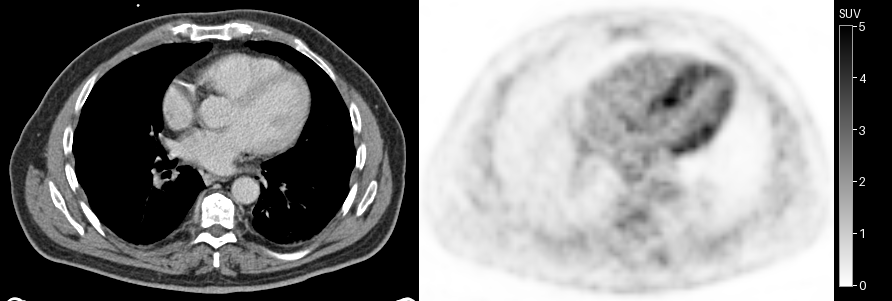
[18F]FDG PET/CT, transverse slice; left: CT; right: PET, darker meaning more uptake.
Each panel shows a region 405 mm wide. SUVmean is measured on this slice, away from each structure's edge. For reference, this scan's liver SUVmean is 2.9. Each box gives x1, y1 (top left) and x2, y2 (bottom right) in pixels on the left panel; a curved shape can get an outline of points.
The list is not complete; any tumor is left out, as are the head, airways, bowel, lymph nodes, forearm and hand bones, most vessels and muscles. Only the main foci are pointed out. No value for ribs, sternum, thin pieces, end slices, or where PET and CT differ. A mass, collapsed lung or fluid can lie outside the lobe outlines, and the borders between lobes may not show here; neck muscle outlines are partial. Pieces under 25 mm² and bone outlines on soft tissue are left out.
Thoracic level.
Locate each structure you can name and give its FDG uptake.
The left lower lobe is at x1=251 y1=158 x2=348 y2=247, SUVmean 0.6, well below the liver. Right lower lobe, x1=78 y1=163 x2=204 y2=245, SUVmean 0.6, well below the liver. Right middle lobe x1=72 y1=43 x2=210 y2=177: SUVmean 0.4, well below the liver. Left upper lobe, outline 248,41 285,44 313,61 330,78 350,117 354,151 350,174 327,168 295,167 274,159 294,147 308,122 312,108 311,84 293,63 277,54 255,50 246,45, SUVmean 0.3, well below the liver. Right upper lobe: outline 168,44 177,45 128,68 115,68 143,52. Myocardium outline 280,71 304,75 311,89 310,113 301,133 288,147 263,153 255,148 255,144 276,140 291,127 302,105 302,91 294,80 283,79 250,107 234,102 234,98 261,78: SUVmean 3.5, above the liver. The left atrium is at x1=181 y1=123 x2=256 y2=171, SUVmean 1.7, below the liver. Right atrium x1=161 y1=77 x2=197 y2=128: SUVmean 1.5, below the liver. Left ventricle, x1=229 y1=80 x2=301 y2=142, SUVmean 2.1, below the liver. Right ventricle, x1=198 y1=52 x2=284 y2=97, SUVmean 1.9, below the liver. Aorta, x1=198 y1=95 x2=228 y2=127 and x1=231 y1=177 x2=259 y2=203, SUVmean 1.9, below the liver. Left deep back muscles x1=221 y1=246 x2=265 y2=270: SUVmean 1.5. Right deep back muscles x1=165 y1=245 x2=211 y2=268: SUVmean 1.1. Left scapula at x1=357 y1=181 x2=376 y2=215. Right scapula: outline 50,183 60,194 69,216 82,228 82,234 53,202. The sternum is at x1=190 y1=25 x2=229 y2=40. The vertebrae (parts of two levels) are at x1=203 y1=194 x2=233 y2=228 and x1=188 y1=234 x2=236 y2=247 and x1=214 y1=252 x2=217 y2=265, SUVmean 2.0. Right ribs: x1=75 y1=77 x2=94 y2=110 and x1=64 y1=129 x2=71 y2=154 and x1=66 y1=166 x2=77 y2=191 and x1=81 y1=203 x2=103 y2=234. Left ribs: x1=303 y1=49 x2=334 y2=79 and x1=351 y1=104 x2=361 y2=131 and x1=355 y1=146 x2=364 y2=170 and x1=343 y1=184 x2=356 y2=214 and x1=278 y1=252 x2=305 y2=257.